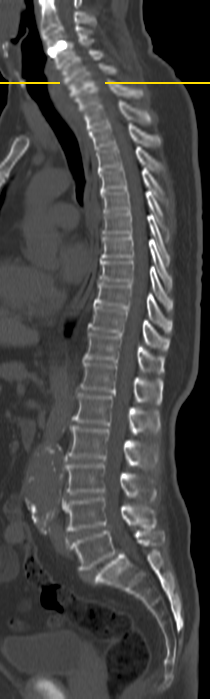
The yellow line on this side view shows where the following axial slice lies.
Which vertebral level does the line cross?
The line runs through the body of C6.
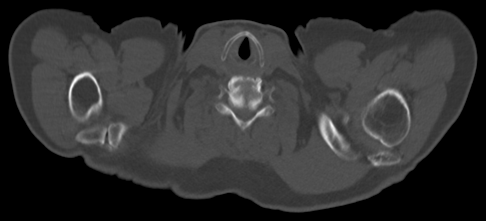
CT, axial slice, bone window.
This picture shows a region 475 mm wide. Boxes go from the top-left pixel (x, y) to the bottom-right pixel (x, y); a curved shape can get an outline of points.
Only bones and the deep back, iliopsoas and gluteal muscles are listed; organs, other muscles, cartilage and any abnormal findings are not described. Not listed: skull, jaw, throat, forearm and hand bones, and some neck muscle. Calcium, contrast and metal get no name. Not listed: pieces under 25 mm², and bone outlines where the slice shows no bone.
[{"structure": "C6", "location": "(218, 77) to (263, 108) and (267, 89) to (272, 100)"}, {"structure": "part of C7", "location": "outline (218, 103) (225, 104) (235, 117) (242, 121) (251, 120) (262, 107) (271, 106) (274, 111) (268, 116) (262, 114) (255, 117) (248, 126) (241, 128) (231, 114) (216, 110) (215, 104)"}, {"structure": "left clavicle", "location": "(317, 112) to (349, 156)"}, {"structure": "right clavicle", "location": "(107, 123) to (130, 149)"}, {"structure": "left humerus", "location": "(360, 88) to (410, 148)"}, {"structure": "right humerus", "location": "(68, 71) to (103, 125)"}, {"structure": "left scapula", "location": "(369, 149) to (399, 166) and (342, 114) to (348, 123)"}, {"structure": "right scapula", "location": "(75, 123) to (106, 144)"}, {"structure": "left paraspinal muscles (part)", "location": "(250, 120) to (275, 154)"}, {"structure": "right paraspinal muscles (part)", "location": "(201, 117) to (234, 148)"}]